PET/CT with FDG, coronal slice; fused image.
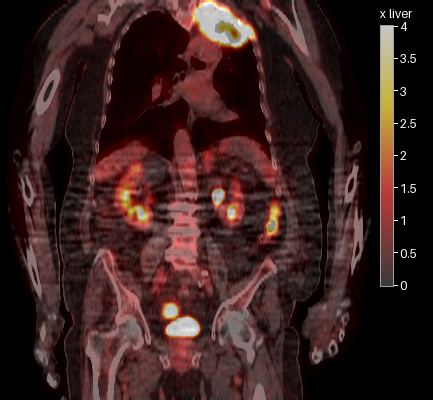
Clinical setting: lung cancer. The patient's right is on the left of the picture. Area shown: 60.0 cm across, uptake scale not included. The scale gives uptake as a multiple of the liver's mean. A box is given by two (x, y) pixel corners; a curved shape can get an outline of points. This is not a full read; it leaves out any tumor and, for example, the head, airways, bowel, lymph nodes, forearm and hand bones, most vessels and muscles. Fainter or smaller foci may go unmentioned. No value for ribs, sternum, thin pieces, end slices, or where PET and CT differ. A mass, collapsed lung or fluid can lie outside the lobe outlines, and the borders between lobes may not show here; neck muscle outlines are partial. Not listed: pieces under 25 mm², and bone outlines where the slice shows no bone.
The plane lies in the middle of the trunk.
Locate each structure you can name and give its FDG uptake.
| Structure | Location | Uptake |
|---|---|---|
| left adrenal | (204, 156)-(214, 171) | - |
| bladder | (165, 319)-(197, 336) | peak above the display maximum of 4 x liver |
| left kidney | (218, 181)-(244, 227) | about 2.0 x liver |
| right kidney | (114, 166)-(153, 227) | about 2.3 x liver |
| liver | (95, 147)-(146, 180) | mean uptake on this slice 0.9 times the whole liver's mean |
| lower lobe of the left lung | (193, 81)-(269, 155) | about 0.3 x liver |
| lower lobe of the right lung | (97, 62)-(187, 158) | about 0.2 x liver |
| upper lobe of the left lung | (214, 44)-(259, 93) | about 0.2 x liver |
| upper lobe of the right lung | (114, 12)-(187, 74) | about 0.2 x liver |
| spleen | (220, 137)-(274, 186) | about 0.7 x liver |
| heart muscle | (215, 106)-(236, 124) | - |
| left atrium | (182, 75)-(217, 111) | about 0.8 x liver |
| aorta | (174, 128)-(197, 193) and (192, 34)-(209, 52) | about 0.9 x liver |
| left iliac artery | (202, 269)-(207, 274) | - |
| left iliac vein | outline (190, 262) (196, 262) (202, 274) (208, 278) (213, 291) (212, 296) (208, 296) (202, 278) (193, 277) (191, 272) (188, 271) | - |
| right iliac vein | (153, 266)-(163, 290) | - |
| pulmonary artery | (205, 53)-(214, 61) | - |
| left gluteus medius | (264, 278)-(278, 321) | about 0.3 x liver |
| right gluteus medius | (83, 262)-(104, 333) | about 0.4 x liver |
| left gluteus minimus | (251, 287)-(263, 324) | about 0.3 x liver |
| right gluteus minimus | (96, 284)-(117, 330) | about 0.4 x liver |
| left iliopsoas muscle | outline (208, 241) (214, 244) (221, 256) (229, 287) (235, 281) (246, 278) (255, 266) (259, 266) (254, 280) (251, 280) (244, 287) (244, 290) (240, 290) (230, 299) (220, 299) (218, 287) (209, 271) and (244, 353)-(248, 361) | about 0.4 x liver |
| right psoas muscle | (141, 222)-(166, 277) | about 0.5 x liver |
| right iliopsoas muscle | (117, 269)-(140, 296) | about 0.5 x liver |
| left iliac bone and acetabulum | outline (264, 259) (271, 259) (275, 266) (275, 271) (269, 277) (261, 280) (256, 287) (246, 306) (247, 318) (229, 318) (225, 324) (222, 324) (218, 330) (214, 331) (214, 340) (212, 340) (212, 325) (219, 306) (221, 303) (225, 303) (226, 300) (236, 297) (237, 294) (245, 290) (245, 287) (251, 281) (255, 280) | about 0.5 x liver |
| left ischiopubic ramus | (191, 353)-(200, 368) | - |
| right iliac bone and acetabulum | outline (98, 250) (110, 250) (110, 255) (113, 259) (113, 271) (116, 277) (138, 300) (140, 311) (148, 328) (150, 343) (140, 343) (144, 334) (139, 333) (132, 324) (116, 324) (116, 316) (119, 311) (116, 291) (114, 290) (114, 284) (103, 268) (102, 259) (96, 258) | about 0.6 x liver |
| right ischiopubic ramus | (160, 356)-(169, 368) | - |
| left femur | (218, 319)-(260, 365) and (253, 381)-(264, 399) | about 0.2 x liver |
| right femur | (86, 322)-(140, 399) | about 0.4 x liver |
| left humerus | outline (267, 0) (293, 0) (293, 8) (304, 37) (308, 55) (305, 55) (303, 50) (297, 46) (288, 25) (275, 8) (269, 8) | about 0.2 x liver |
| right humerus | (36, 69)-(58, 115) | about 0.2 x liver |
| right scapula | outline (109, 0) (145, 0) (145, 2) (123, 2) (122, 5) (115, 9) (108, 24) (105, 24) (104, 21) (98, 21) (98, 16) (100, 12) (101, 16) (108, 15) (111, 8) | - |
| vertebrae (parts of six levels) | (160, 0)-(195, 18) and (178, 19)-(193, 30) and (172, 203)-(187, 208) and (171, 212)-(197, 230) and (168, 234)-(197, 252) and (167, 256)-(192, 268) | about 1.0 x liver |
| right ribs | (136, 9)-(145, 18) and (122, 25)-(127, 33) and (114, 44)-(119, 49) and (110, 59)-(113, 68) and (108, 75)-(111, 83) and (106, 94)-(110, 102) and (101, 116)-(104, 127) and (95, 141)-(97, 152) and (90, 175)-(93, 183) | - |
| left ribs | (200, 0)-(209, 5) and (211, 0)-(229, 11) and (238, 19)-(245, 24) and (250, 34)-(255, 40) and (253, 50)-(259, 55) and (257, 66)-(262, 71) and (259, 81)-(263, 93) and (261, 103)-(266, 115) and (265, 131)-(270, 143) and (272, 156)-(276, 168) and (276, 187)-(280, 193) | - |
Increased uptake in or close to the bladder lies at (163, 303)-(200, 336); peak above the display maximum of 4 x liver. Increased uptake in or close to the left kidney lies at (212, 187)-(224, 205) and (227, 203)-(235, 221); highest among them: peak above the display maximum of 4 x liver. Increased uptake in or close to the right kidney lies at (120, 187)-(148, 221) and (133, 169)-(137, 171); highest among them: peak above the display maximum of 4 x liver.
An area of increased uptake lies in the chest, left of the midline, next to the upper lobe of the left lung and the spine, covering (191, 0)-(256, 49); peak above the display maximum of 4 x liver.
There is also increased uptake at (267, 206)-(279, 233) (peak above the display maximum of 4 x liver), outside the named organs.